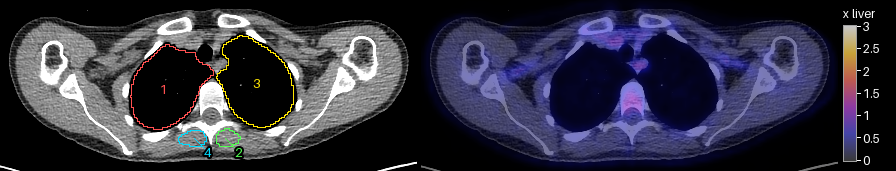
PET/CT with FDG, transverse slice; left: CT; right: fused PET/CT.
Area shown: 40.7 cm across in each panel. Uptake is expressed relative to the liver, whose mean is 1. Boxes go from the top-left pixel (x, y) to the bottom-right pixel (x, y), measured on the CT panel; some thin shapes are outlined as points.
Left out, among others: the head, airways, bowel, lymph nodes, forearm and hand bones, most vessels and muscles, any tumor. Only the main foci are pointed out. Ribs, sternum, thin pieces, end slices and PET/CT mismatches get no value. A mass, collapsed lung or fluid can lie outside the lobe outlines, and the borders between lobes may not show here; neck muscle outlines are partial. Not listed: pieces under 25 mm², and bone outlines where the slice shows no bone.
The slice passes through the chest.
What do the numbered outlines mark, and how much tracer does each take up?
1: right upper lobe, mean uptake 0.2 times the liver's
2: left deep back muscles, mean uptake 0.3 times the liver's
3: left upper lobe, mean uptake 0.2 times the liver's
4: right deep back muscles, mean uptake 0.3 times the liver's
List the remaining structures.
Left clavicle: (218, 15) to (250, 27); mean uptake 0.5 times the liver's
Right clavicle: (156, 18) to (191, 35); mean uptake 0.5 times the liver's
Left humerus: (342, 36) to (377, 80); mean uptake 0.2 times the liver's
Right humerus: (39, 40) to (67, 85); mean uptake 0.3 times the liver's
Left scapula: outline (340, 67) (343, 67) (346, 69) (354, 79) (354, 85) (352, 88) (345, 92) (341, 92) (337, 94) (329, 102) (322, 114) (315, 121) (305, 128) (295, 133) (291, 137) (288, 143) (285, 144) (288, 138) (294, 132) (300, 128) (303, 128) (309, 125) (323, 109) (329, 97) (331, 89) (337, 75) (338, 69); mean uptake 0.4 times the liver's
Right scapula: outline (72, 74) (91, 117) (119, 139) (129, 153) (125, 153) (109, 133) (89, 118) (78, 101) (61, 94) (60, 85); mean uptake 0.4 times the liver's
Vertebrae (parts of two levels): (202, 82) to (218, 87) and (199, 87) to (223, 113) and outline (222, 120) (237, 125) (237, 129) (232, 124) (219, 127) (212, 136) (211, 143) (207, 134) (200, 127) (190, 126) (188, 129) (182, 130) (187, 124) (201, 122) (212, 127); mean uptake 1.0 times the liver's
Right ribs: (144, 40) to (161, 58) and (122, 83) to (128, 96) and (125, 116) to (131, 124) and (142, 131) to (168, 141)
Left ribs: (247, 30) to (264, 42) and (289, 63) to (298, 78) and (296, 100) to (300, 110) and (269, 127) to (285, 135)